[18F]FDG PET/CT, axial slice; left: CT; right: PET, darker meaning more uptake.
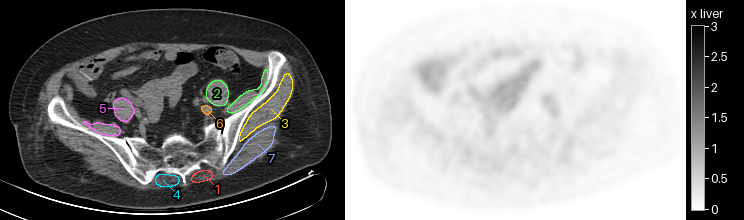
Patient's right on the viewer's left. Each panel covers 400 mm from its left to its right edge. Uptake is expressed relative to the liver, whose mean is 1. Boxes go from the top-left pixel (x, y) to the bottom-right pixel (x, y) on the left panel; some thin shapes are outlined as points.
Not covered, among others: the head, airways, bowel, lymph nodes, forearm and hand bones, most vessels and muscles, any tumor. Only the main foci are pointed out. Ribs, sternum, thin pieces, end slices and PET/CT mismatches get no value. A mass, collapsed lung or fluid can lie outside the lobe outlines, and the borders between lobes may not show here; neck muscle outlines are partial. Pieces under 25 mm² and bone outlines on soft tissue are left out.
The slice passes through the pelvis.
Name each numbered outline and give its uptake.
1: left deep back muscles
2: left psoas and iliacus, mean uptake 0.2 times the liver's
3: left gluteus medius, mean uptake 0.2 times the liver's
4: right deep back muscles, mean uptake 0.2 times the liver's
5: right psoas and iliacus, mean uptake 0.3 times the liver's
6: left iliac vein
7: left gluteus maximus, mean uptake 0.2 times the liver's
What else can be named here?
Left iliac artery: (203, 97) to (208, 102)
Right iliac vein: (134, 109) to (141, 117)
Right gluteus maximus: (84, 157) to (134, 185); mean uptake 0.2 times the liver's
Right gluteus medius: outline (59, 126) (101, 145) (112, 152) (117, 161) (70, 148) (57, 137) (55, 129); mean uptake 0.3 times the liver's
Left ilium: outline (272, 52) (278, 52) (284, 57) (275, 84) (244, 118) (235, 145) (222, 164) (224, 150) (220, 149) (220, 137) (224, 120) (243, 110) (266, 87) (270, 71) (269, 55); mean uptake 0.4 times the liver's
Right ilium: outline (55, 97) (61, 98) (68, 114) (79, 124) (101, 135) (124, 139) (138, 168) (147, 174) (149, 181) (143, 184) (137, 180) (113, 150) (98, 138) (55, 123) (48, 112) (48, 106); mean uptake 0.4 times the liver's
Sacrum: (127, 122) to (221, 182); mean uptake 0.3 times the liver's